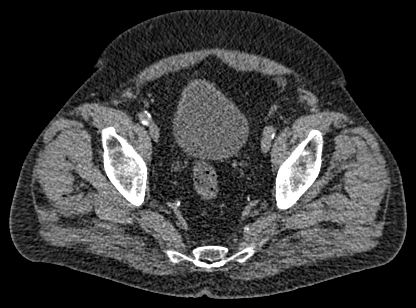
Axial CT, soft-tissue window.
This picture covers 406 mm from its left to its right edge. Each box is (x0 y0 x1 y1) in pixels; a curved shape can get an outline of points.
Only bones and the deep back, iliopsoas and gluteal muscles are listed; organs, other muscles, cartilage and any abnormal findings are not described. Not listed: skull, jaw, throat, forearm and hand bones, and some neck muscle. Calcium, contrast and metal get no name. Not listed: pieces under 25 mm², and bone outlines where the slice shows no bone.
The slice passes through the pelvis.
Labeled structures:
Left iliac bone: (277 129 322 209)
Right iliac bone: (103 128 146 205)
Sacrum: (166 246 254 267)
Left gluteus maximus: (249 228 374 275)
Right gluteus maximus: (43 220 168 273)
Left gluteus medius: (292 142 383 227)
Right gluteus medius: (37 140 88 215)
Left gluteus minimus: outline 337,136 346,137 350,142 350,150 339,173 313,198 304,198 307,189 324,172
Right gluteus minimus: outline 77,134 85,136 92,162 114,186 119,199 98,192 78,173 70,158
Left iliopsoas muscle: (270 113 332 162)
Right iliopsoas muscle: (91 108 148 155)